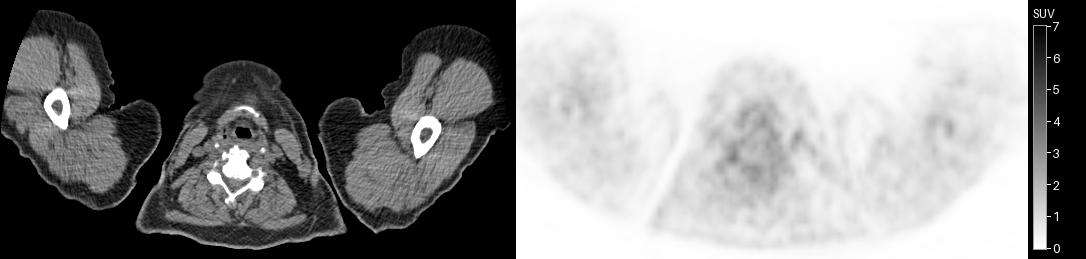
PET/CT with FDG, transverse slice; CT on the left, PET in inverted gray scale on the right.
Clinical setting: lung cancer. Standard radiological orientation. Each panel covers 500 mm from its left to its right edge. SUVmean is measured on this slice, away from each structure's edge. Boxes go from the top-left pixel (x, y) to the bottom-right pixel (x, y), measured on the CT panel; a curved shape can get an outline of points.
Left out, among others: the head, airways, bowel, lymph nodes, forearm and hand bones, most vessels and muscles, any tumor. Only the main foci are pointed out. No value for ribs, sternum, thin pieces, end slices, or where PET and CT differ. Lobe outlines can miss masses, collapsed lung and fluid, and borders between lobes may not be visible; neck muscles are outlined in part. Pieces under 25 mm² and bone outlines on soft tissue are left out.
The slice passes through the middle of the neck.
Left humerus, (411, 115) to (440, 158), SUVmean 1.3. Right humerus, (44, 88) to (69, 129), SUVmean 1.3. Cervical vertebrae (parts of two levels), (223, 146) to (251, 178) and outline (258, 168) (263, 172) (259, 179) (262, 187) (257, 190) (248, 187) (240, 191) (234, 197) (233, 202) (226, 202) (229, 194) (222, 184) (211, 182) (208, 178) (208, 176) (219, 177) (227, 186) (228, 191) (234, 194) (258, 178) and (208, 172) to (219, 176), SUVmean 2.5.